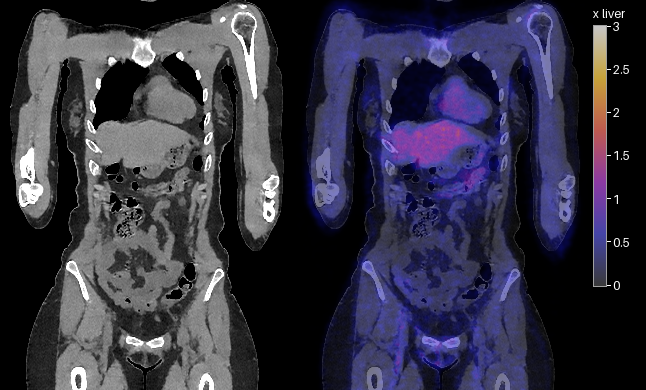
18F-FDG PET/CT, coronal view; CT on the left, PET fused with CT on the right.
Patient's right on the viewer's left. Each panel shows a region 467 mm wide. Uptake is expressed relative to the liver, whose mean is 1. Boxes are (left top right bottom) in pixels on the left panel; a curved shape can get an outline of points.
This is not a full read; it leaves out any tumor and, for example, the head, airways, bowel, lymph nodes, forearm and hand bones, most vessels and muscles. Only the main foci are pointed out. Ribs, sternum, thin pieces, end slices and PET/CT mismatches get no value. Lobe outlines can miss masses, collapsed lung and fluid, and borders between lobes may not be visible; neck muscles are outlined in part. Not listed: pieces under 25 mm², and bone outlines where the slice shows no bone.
The plane lies in the front part of the trunk.
The liver is at (95 120 189 166), here 1.0 times the whole liver's mean. The right middle lobe is at (92 84 135 124), mean uptake 0.2 times the liver's. Left upper lobe, outline 173,52 176,52 175,56 178,60 185,62 194,71 195,78 201,86 203,103 200,103 197,97 186,89 163,63 162,61 and (200 116 204 126), mean uptake 0.2 times the liver's. Right upper lobe, (101 60 147 85), mean uptake 0.2 times the liver's. The stomach is at (131 139 191 176), mean uptake 0.4 times the liver's. The myocardium is at (175 92 195 118). Left ventricle at (183 102 191 114). Right ventricle (145 76 183 123): mean uptake 0.8 times the liver's. The left external iliac or femoral artery is at (180 317 187 339). Right external iliac or femoral artery: (103 311 110 336). Left femoral vein: (178 327 183 340). The right femoral vein is at (105 322 111 339). Left gluteus medius: (214 295 224 316). The right gluteus medius is at (60 284 72 323), mean uptake 0.3 times the liver's. Left gluteus minimus: (210 287 218 300). Right gluteus minimus: (70 274 81 309). Left iliopsoas, (185 282 207 338), mean uptake 0.3 times the liver's. Right iliopsoas, (86 286 106 343), mean uptake 0.3 times the liver's. Left ilium outline 216,269 221,269 223,271 223,275 212,286 209,298 204,300 206,291 208,290 208,285 213,279: mean uptake 0.5 times the liver's. Left pubic bone near the pubic tubercle, (147 336 163 346), mean uptake 0.7 times the liver's. Right ilium, outline 70,260 75,262 78,274 81,276 81,280 85,285 86,300 82,295 77,277 65,268 67,261, mean uptake 0.6 times the liver's. Right pubic bone near the pubic tubercle: (126 336 142 345). Left femur (199 371 213 389): mean uptake 0.2 times the liver's. Right femur, (70 364 85 389), mean uptake 0.2 times the liver's. Left humerus, (230 9 258 101) and (261 172 278 190), mean uptake 0.3 times the liver's. The right humerus is at (20 137 41 194), mean uptake 0.3 times the liver's. The left scapula is at (238 4 246 9) and (221 15 225 20). Sternum: (132 39 154 66). Right ribs at (108 57 114 64) and (96 77 99 88) and (90 100 95 111) and (87 121 94 133) and (86 139 99 151) and (89 160 97 174). Left ribs: (177 51 183 60) and (195 70 199 79) and (203 89 205 100) and (204 112 209 124) and (204 132 212 144) and (205 156 210 170).